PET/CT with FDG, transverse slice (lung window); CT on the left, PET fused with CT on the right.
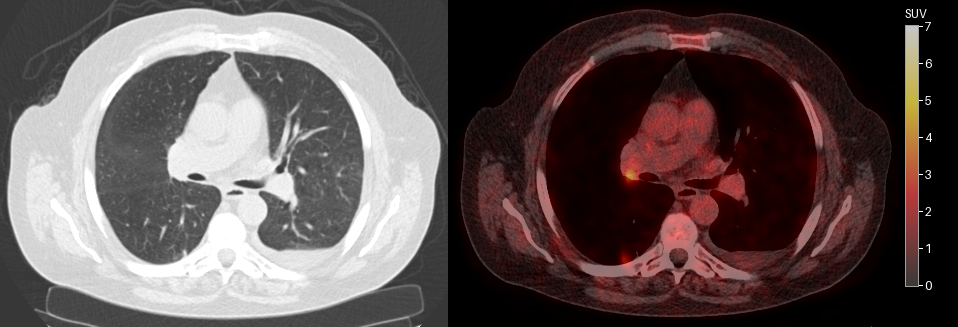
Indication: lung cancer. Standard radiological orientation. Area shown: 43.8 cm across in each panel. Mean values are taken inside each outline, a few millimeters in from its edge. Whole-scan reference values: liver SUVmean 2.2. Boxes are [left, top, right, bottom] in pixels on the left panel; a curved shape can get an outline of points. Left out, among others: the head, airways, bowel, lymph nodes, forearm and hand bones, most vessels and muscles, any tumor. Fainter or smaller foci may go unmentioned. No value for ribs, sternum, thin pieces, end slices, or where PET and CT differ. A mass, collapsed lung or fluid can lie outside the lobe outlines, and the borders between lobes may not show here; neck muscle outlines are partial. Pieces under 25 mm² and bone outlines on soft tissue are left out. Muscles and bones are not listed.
The slice passes through the chest.
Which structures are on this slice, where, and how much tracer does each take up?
| Structure | Location | Uptake |
|---|---|---|
| lower lobe of the left lung | [258, 192, 355, 250] | mean SUV 0.6, well below the liver |
| lower lobe of the right lung | [98, 179, 220, 263] | mean SUV 0.5, well below the liver |
| middle lobe of the right lung | [121, 101, 154, 146] | - |
| upper lobe of the left lung | [235, 52, 363, 211] | mean SUV 0.4, well below the liver |
| upper lobe of the right lung | [95, 50, 229, 194] | mean SUV 0.3, well below the liver |
| aorta | [190, 103, 228, 138] and [238, 195, 266, 225] | mean SUV 1.7, below the liver |
| pulmonary artery | [173, 99, 261, 172] and [272, 175, 292, 195] | mean SUV 1.6, below the liver |
There is a focus of increased uptake in the right lung field, in or next to the lower lobe of the right lung (SUV up to 4.2 here), at [173, 174, 183, 181].